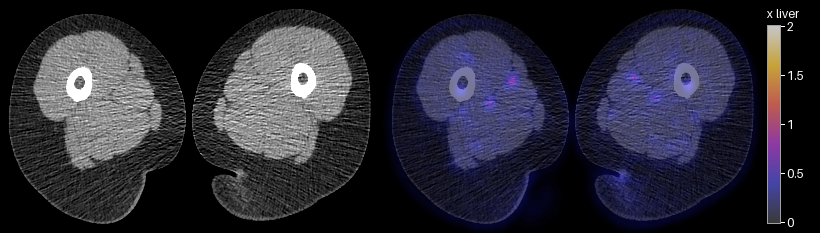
PET/CT with FDG, transverse slice; left: CT; right: fused PET/CT.
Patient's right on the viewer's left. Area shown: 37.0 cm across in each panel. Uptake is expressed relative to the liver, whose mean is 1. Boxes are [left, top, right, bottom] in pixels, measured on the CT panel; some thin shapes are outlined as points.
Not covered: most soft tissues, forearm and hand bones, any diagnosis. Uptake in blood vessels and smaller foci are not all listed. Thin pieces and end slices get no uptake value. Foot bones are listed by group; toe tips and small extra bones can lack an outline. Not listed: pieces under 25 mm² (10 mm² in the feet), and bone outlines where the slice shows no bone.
The slice passes through the thighs.
| Structure | Location | Uptake |
|---|---|---|
| left femur | [290, 62, 316, 98] | mean uptake 0.2 times the liver's |
| right femur | [66, 66, 92, 101] | mean uptake 0.2 times the liver's |